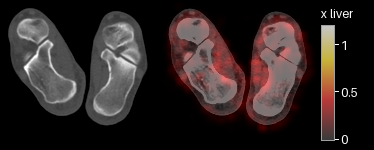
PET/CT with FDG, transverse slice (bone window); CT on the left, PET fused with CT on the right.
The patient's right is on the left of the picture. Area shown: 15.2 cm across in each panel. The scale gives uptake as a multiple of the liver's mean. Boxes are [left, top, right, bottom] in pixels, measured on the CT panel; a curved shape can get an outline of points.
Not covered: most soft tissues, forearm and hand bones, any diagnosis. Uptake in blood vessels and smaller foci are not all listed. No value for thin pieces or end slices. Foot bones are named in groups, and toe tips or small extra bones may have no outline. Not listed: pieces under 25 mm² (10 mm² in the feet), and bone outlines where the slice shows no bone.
Ankle or foot level.
[{"structure": "left tarsal bones", "location": "[93, 22, 139, 115]", "uptake": "about 0.1 x liver"}, {"structure": "right tarsal bones", "location": "[17, 18, 76, 103]", "uptake": "about 0.1 x liver"}]